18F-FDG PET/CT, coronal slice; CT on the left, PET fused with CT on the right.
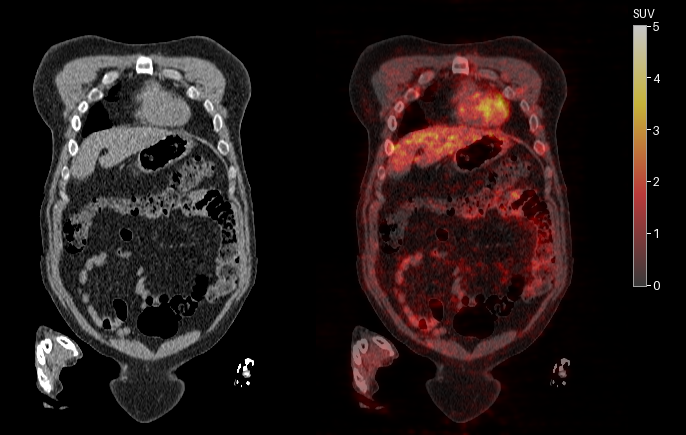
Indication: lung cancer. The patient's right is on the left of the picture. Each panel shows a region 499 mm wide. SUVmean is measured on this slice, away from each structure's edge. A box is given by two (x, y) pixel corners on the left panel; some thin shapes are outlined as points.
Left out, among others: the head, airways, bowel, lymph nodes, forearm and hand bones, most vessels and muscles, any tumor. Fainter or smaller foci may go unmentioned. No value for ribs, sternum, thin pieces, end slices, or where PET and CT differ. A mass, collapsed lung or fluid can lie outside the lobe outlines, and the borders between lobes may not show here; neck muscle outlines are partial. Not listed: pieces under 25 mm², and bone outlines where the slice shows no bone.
The plane lies in the front part of the trunk.
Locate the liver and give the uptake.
At (70, 127)-(173, 177); SUVmean about 1.9.
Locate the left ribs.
At (204, 101)-(212, 110) and (214, 114)-(221, 128) and (218, 141)-(228, 149).
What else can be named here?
Myocardium: (172, 99)-(189, 123)
Right ventricle: (136, 81)-(180, 126); SUVmean about 1.7, similar to the liver
Right ribs: (88, 90)-(96, 98) and (79, 101)-(86, 111) and (72, 116)-(79, 128) and (68, 139)-(76, 153) and (62, 167)-(67, 175)
Right middle lobe: (82, 107)-(111, 134) and (110, 88)-(115, 95)
Stomach: (132, 133)-(192, 173); SUVmean about 0.6, well below the liver
Sternum: (136, 56)-(151, 72)